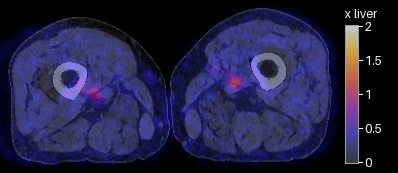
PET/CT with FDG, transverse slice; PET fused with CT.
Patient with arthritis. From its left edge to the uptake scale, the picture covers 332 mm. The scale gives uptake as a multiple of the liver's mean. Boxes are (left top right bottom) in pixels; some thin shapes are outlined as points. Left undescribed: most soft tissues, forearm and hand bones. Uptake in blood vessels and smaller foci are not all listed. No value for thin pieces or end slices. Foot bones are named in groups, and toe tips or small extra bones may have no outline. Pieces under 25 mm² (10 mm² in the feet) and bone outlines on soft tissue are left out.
The slice passes through the thighs.
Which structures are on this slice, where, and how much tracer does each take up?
Left femur (251 51 286 90): mean uptake 0.1 times the liver's. Right femur (53 61 87 100): mean uptake 0.3 times the liver's.